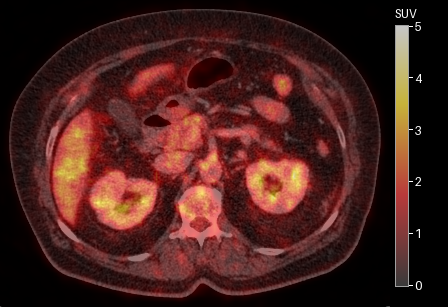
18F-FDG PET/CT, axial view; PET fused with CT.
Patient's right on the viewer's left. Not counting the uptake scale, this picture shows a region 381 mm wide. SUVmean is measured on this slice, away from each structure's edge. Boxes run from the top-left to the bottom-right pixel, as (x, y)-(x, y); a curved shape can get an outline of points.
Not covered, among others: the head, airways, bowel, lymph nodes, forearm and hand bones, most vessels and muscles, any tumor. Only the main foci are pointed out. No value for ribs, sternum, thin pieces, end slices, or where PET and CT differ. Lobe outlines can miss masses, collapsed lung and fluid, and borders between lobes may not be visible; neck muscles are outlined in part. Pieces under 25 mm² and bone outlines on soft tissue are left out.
Abdomen.
Left adrenal gland: (229, 151)-(245, 162). Gallbladder: (109, 100)-(137, 133). Left kidney (246, 159)-(308, 213): SUVmean 2.4. Right kidney (90, 171)-(157, 229): SUVmean 2.4. Liver, (53, 111)-(91, 221) and (132, 65)-(172, 90), SUVmean 2.5. The pancreas is at (166, 114)-(206, 147) and outline (242, 125) (254, 125) (260, 138) (262, 140) (271, 140) (278, 150) (262, 147) (261, 143) (255, 141) (245, 130) (239, 129), SUVmean 2.0. Spleen: (323, 200)-(328, 209). The stomach is at outline (216, 53) (234, 63) (234, 76) (190, 96) (192, 107) (180, 118) (170, 121) (158, 115) (156, 108) (166, 97) (175, 94) (190, 96) (184, 85) (190, 66) (201, 57), SUVmean 0.8. Aorta, (199, 157)-(221, 182), SUVmean 1.9. Inferior vena cava, (153, 151)-(189, 173), SUVmean 1.9. The portal and splenic vein is at (216, 128)-(249, 144) and (187, 126)-(200, 141). The left deep back muscles are at (207, 239)-(266, 275), SUVmean 0.8. Right deep back muscles, (135, 240)-(195, 276), SUVmean 0.9. Vertebra (170, 187)-(229, 246): SUVmean 2.1. Right ribs: (45, 126)-(57, 155) and (58, 219)-(78, 241) and (127, 253)-(148, 259). The left ribs are at (336, 125)-(345, 145) and (321, 211)-(337, 230) and (256, 248)-(283, 255).